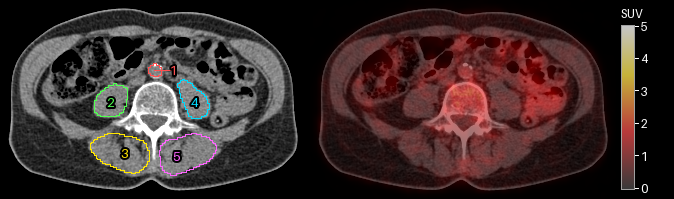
FDG PET/CT, axial slice; left: CT; right: fused PET/CT.
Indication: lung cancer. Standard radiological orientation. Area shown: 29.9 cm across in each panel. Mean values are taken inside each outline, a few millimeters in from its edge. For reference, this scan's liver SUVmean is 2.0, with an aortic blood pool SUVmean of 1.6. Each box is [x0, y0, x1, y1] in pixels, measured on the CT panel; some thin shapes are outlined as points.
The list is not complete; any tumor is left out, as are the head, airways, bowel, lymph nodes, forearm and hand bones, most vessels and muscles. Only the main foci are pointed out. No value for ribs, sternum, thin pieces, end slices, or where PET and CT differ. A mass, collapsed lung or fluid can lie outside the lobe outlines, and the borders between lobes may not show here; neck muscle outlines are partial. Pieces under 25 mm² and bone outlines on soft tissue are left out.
Abdomen.
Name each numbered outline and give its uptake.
1: aorta
2: right psoas, SUVmean 0.7
3: right deep back muscles, SUVmean 0.5
4: left psoas, SUVmean 0.7
5: left deep back muscles, SUVmean 0.7
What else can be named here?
Inferior vena cava: [133, 74, 144, 84]
Vertebra: outline 151,82 167,85 175,96 179,118 195,125 172,133 164,130 160,133 155,140 153,158 153,143 144,130 125,129 114,122 123,120 130,113 137,90; SUVmean 1.6